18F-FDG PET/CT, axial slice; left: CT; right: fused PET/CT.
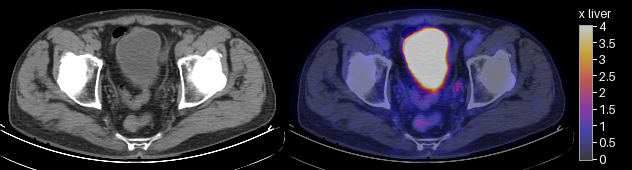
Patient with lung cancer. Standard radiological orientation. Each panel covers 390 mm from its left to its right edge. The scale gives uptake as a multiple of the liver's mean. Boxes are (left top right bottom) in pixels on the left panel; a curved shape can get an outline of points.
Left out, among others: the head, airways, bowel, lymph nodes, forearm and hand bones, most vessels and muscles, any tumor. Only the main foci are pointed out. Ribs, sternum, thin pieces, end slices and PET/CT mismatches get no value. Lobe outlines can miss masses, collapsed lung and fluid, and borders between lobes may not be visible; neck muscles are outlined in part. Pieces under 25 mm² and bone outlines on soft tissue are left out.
Pelvis.
[{"structure": "urinary bladder", "location": "(116 29 159 83)", "uptake": "peak above 4 times the liver's mean, the top of the scale"}, {"structure": "left external iliac or femoral artery", "location": "(184 35 193 43)"}, {"structure": "right external iliac or femoral artery", "location": "(84 34 91 41)"}, {"structure": "left external iliac or femoral vein", "location": "(175 41 186 56)"}, {"structure": "right external iliac or femoral vein", "location": "(90 39 100 50)"}, {"structure": "left gluteus maximus", "location": "outline 258,96 261,98 261,103 257,112 242,122 199,132 175,145 157,145 186,118 197,112 222,103 243,101", "uptake": "mean uptake 0.3 times the liver's"}, {"structure": "right gluteus maximus", "location": "(23 102 117 147)", "uptake": "mean uptake 0.3 times the liver's"}, {"structure": "left gluteus medius", "location": "(231 53 260 100)", "uptake": "mean uptake 0.2 times the liver's"}, {"structure": "right gluteus medius", "location": "(18 56 46 103)", "uptake": "mean uptake 0.3 times the liver's"}, {"structure": "left gluteus minimus", "location": "(222 48 241 92)", "uptake": "mean uptake 0.2 times the liver's"}, {"structure": "right gluteus minimus", "location": "outline 42,52 45,52 47,56 49,75 66,97 53,92 40,79 37,65", "uptake": "mean uptake 0.3 times the liver's"}, {"structure": "left iliopsoas", "location": "(187 30 223 53)", "uptake": "mean uptake 0.3 times the liver's"}, {"structure": "right iliopsoas", "location": "(53 31 89 54)", "uptake": "mean uptake 0.4 times the liver's"}, {"structure": "left ilium and acetabulum", "location": "(178 50 225 108)", "uptake": "mean uptake 0.3 times the liver's"}, {"structure": "right ilium and acetabulum", "location": "(58 52 101 108)", "uptake": "mean uptake 0.4 times the liver's"}, {"structure": "sacrum", "location": "outline 117,134 127,139 148,139 158,134 160,134 160,137 152,140 145,149 141,144 134,144 133,148 129,149 128,144 124,140 116,137"}, {"structure": "left femur", "location": "(203 70 214 80)"}]
On PET there is increased uptake at (113 27 159 92), in or next to the urinary bladder (peak above 4 times the liver's mean, the top of the scale).